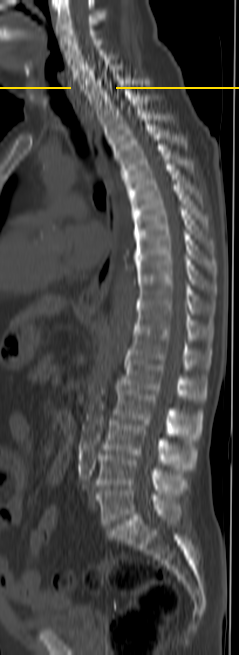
Sagittal CT along the spine; the yellow line, broken over the vertebra, marks the level of the next picture.
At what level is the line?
The slice is at C7.
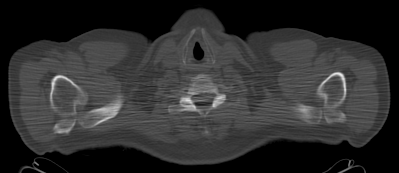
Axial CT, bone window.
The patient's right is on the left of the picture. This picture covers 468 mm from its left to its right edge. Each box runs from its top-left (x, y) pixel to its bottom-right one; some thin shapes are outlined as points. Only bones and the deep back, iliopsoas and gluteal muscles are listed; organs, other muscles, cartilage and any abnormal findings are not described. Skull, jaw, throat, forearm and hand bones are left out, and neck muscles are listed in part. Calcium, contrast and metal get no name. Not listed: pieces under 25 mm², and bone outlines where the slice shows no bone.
Anatomy:
Part of C6: (197, 74) to (207, 78)
C7 vertebra: outline (196, 77) (232, 88) (226, 91) (219, 86) (217, 91) (224, 95) (221, 98) (223, 101) (210, 108) (217, 95) (215, 93) (186, 93) and (170, 90) to (189, 99)
Part of T1: (168, 99) to (199, 113)
Left clavicle: (293, 104) to (321, 122)
Right clavicle: (78, 95) to (121, 126)
Left humerus: (317, 71) to (346, 109)
Right humerus: (49, 74) to (86, 116)
Left scapula: (321, 108) to (345, 122)
Right scapula: (54, 111) to (79, 133)
Left deep back muscles (part): (211, 108) to (231, 133)
Right deep back muscles (part): (174, 113) to (198, 135)